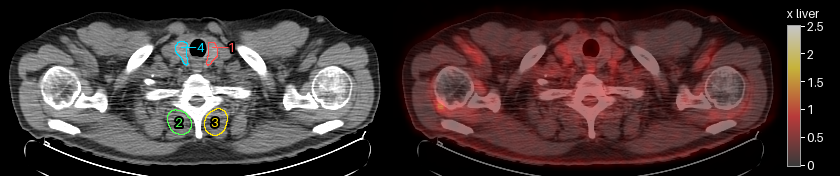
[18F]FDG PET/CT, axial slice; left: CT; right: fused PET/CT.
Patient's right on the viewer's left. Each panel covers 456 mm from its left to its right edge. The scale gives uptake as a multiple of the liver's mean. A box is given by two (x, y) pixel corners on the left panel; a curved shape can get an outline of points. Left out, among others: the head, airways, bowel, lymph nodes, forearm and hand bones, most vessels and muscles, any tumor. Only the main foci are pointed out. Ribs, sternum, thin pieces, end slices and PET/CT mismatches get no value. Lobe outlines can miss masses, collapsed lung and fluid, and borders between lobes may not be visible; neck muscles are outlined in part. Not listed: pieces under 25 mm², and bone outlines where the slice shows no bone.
The slice passes through the thoracic inlet.
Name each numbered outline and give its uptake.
1: left thyroid lobe
2: right deep back muscles, mean uptake 0.4 times the liver's
3: left deep back muscles, mean uptake 0.3 times the liver's
4: right thyroid lobe
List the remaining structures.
Left clavicle: (239, 46)-(266, 76)
Right clavicle: (127, 46)-(150, 72)
Left humerus: (311, 67)-(351, 110); mean uptake 0.2 times the liver's
Right humerus: (40, 66)-(81, 109); mean uptake 0.2 times the liver's
Left scapula: (283, 88)-(319, 109) and (314, 119)-(341, 133); mean uptake 0.5 times the liver's
Right scapula: (72, 91)-(107, 111) and (49, 119)-(78, 133); mean uptake 0.4 times the liver's
Vertebrae (parts of two levels): (186, 75)-(208, 84) and outline (187, 86) (207, 86) (215, 97) (221, 99) (201, 117) (200, 137) (196, 136) (194, 119) (173, 104)
Right rib: (146, 90)-(178, 99)
Left rib: (214, 87)-(250, 97)